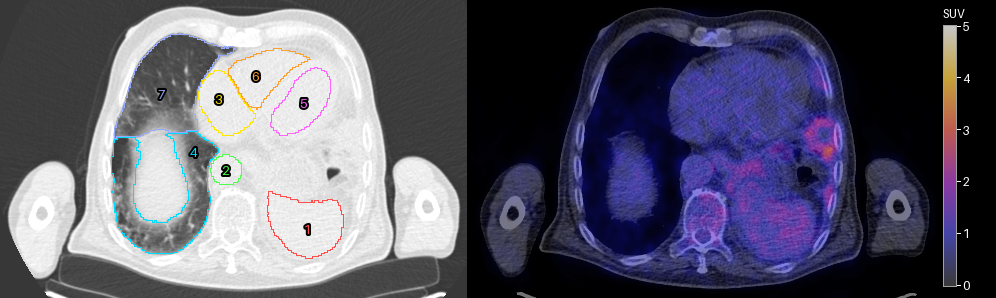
FDG PET/CT, transverse slice (lung window); CT on the left, PET fused with CT on the right.
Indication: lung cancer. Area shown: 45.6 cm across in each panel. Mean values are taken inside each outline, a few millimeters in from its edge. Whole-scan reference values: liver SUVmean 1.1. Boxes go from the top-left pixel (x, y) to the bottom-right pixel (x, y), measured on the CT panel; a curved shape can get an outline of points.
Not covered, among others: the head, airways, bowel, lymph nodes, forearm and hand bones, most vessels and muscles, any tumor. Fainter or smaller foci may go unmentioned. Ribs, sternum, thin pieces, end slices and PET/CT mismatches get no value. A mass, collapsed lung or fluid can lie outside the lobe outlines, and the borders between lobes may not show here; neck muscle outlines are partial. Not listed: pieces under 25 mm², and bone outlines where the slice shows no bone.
Level of the lung bases and upper abdomen.
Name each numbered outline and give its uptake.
1: spleen, SUVmean 1.4, above the liver
2: aorta, SUVmean 1.1, similar to the liver
3: right atrium, SUVmean 0.9, below the liver
4: right lower lobe, SUVmean 0.4, well below the liver
5: left ventricle, SUVmean 0.8, below the liver
6: right ventricle, SUVmean 0.8, below the liver
7: right middle lobe, SUVmean 0.3, well below the liver
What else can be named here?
Liver: (141, 157) to (180, 212)
Stomach: (264, 156) to (320, 198); SUVmean 1.1, similar to the liver
Myocardium: outline (308, 60) (324, 60) (334, 68) (340, 82) (337, 104) (329, 121) (315, 135) (304, 141) (288, 142) (281, 136) (309, 127) (327, 106) (331, 93) (327, 71) (314, 66) (294, 79) (284, 98) (273, 108) (269, 124) (261, 107) (279, 82) (293, 68); SUVmean 0.8, below the liver
Inferior vena cava: (207, 123) to (237, 142)
Left deep back muscles: (238, 254) to (280, 275); SUVmean 0.5
Right deep back muscles: (184, 253) to (226, 269); SUVmean 0.5
Left humerus: (415, 189) to (438, 220); SUVmean 0.2
Right humerus: (29, 195) to (53, 229); SUVmean 0.2
Sternum: (222, 31) to (253, 46)
Vertebrae (parts of two levels): (199, 190) to (261, 259) and (227, 254) to (235, 272); SUVmean 1.3
Right ribs: (119, 64) to (133, 104) and (105, 122) to (112, 147) and (104, 156) to (110, 179) and (105, 188) to (111, 209) and (110, 225) to (126, 248) and (150, 255) to (180, 264)
Left ribs: (344, 56) to (360, 99) and (363, 125) to (370, 150) and (363, 161) to (370, 185) and (357, 194) to (364, 216) and (339, 231) to (357, 255) and (294, 264) to (322, 272)
A focus of increased uptake lies in the lower chest or upper abdomen, left of the midline, at (353, 147) to (360, 155); peak SUV 3.1 in this picture.